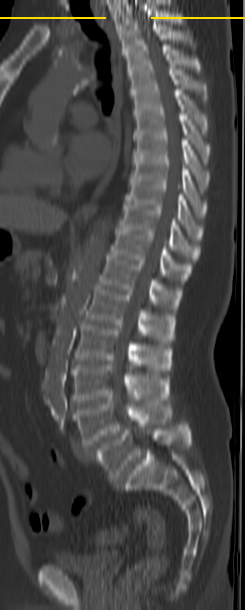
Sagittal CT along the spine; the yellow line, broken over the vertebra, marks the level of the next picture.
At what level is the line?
The line crosses the T1 vertebral body.
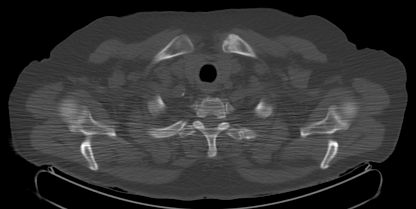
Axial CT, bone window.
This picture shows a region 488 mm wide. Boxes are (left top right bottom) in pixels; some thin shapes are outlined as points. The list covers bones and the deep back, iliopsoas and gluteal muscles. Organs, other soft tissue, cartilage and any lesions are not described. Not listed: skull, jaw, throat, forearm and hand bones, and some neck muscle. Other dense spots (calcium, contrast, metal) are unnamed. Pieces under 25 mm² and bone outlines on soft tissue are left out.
Anatomy:
T1 vertebra: (196 98 225 117) and outline 197,126 208,129 218,126 226,127 215,137 215,154 211,157 207,153 209,148 207,139
Part of T2: (179 121 202 136) and (219 122 240 139)
Left 1st rib: (253 102 271 117)
Left 2nd rib: (240 128 256 138)
Right 1st rib: (148 96 166 114)
Right 2nd rib: (150 121 186 137)
Left clavicle: (222 34 256 57)
Right clavicle: (153 37 191 63)
Left humerus: (336 99 359 122)
Right humerus: (58 99 85 124)
Left scapula: outline 333,105 350,123 346,129 332,136 338,144 338,153 326,167 321,167 327,150 326,137 320,133 303,137 301,128 323,119 328,108
Right scapula: (68 108 115 169)
Left deep back muscles: (217 135 242 158)
Right deep back muscles: (180 134 205 157)